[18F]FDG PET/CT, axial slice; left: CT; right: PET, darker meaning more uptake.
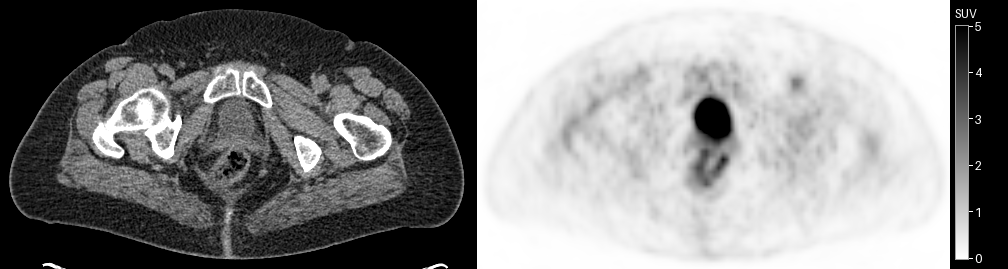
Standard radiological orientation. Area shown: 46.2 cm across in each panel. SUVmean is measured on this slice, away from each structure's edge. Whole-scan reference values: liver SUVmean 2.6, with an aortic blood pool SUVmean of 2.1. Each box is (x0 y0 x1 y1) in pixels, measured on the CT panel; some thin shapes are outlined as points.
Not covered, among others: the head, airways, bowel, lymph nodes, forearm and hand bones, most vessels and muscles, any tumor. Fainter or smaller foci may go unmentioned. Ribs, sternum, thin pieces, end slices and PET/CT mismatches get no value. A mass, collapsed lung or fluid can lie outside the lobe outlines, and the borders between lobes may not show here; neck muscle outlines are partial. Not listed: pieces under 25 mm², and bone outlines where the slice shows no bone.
Pelvic level.
Anatomy and uptake:
Urinary bladder: (219 99 253 128); peak above SUV 5, the top of the scale
Right femoral artery: (159 64 169 72)
Right femoral vein: (167 69 173 75)
Left gluteus maximus: (250 161 401 232); SUVmean 0.6
Right gluteus maximus: (65 152 206 226); SUVmean 0.6
Right gluteus medius: (76 116 93 143); SUVmean 1.3
Left iliopsoas: (331 86 358 108); SUVmean 0.9
Right iliopsoas: (125 64 156 85); SUVmean 0.9
Left pubic bone: (242 70 272 108); SUVmean 1.4
Left ischium: (294 136 321 172); SUVmean 1.2
Right acetabulum and ischium: (145 115 181 158); SUVmean 0.9
Right pubic bone: (204 67 240 102); SUVmean 1.6
Left femur: (334 113 390 159); SUVmean 0.7
Right femur: (92 88 167 157); SUVmean 0.8
On PET there is increased uptake at (218 97 253 141), in or next to the urinary bladder (peak above SUV 5, the top of the scale).